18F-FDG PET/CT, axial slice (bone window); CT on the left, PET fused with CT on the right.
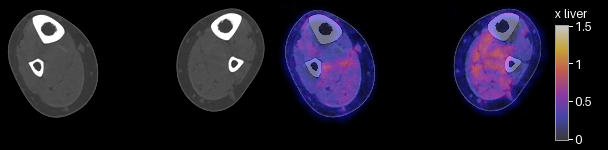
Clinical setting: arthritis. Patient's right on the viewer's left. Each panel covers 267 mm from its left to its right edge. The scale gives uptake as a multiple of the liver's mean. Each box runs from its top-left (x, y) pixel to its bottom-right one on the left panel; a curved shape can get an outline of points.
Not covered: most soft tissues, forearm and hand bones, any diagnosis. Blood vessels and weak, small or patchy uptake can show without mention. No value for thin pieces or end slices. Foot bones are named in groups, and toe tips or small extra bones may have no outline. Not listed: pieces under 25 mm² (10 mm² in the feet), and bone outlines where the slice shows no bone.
The slice passes through the lower legs.
| Structure | Location | Uptake |
|---|---|---|
| left fibula | (228, 56) to (244, 72) | - |
| right fibula | (28, 58) to (44, 77) | - |
| left tibia | (211, 12) to (241, 40) | mean uptake 0.2 times the liver's |
| right tibia | (31, 13) to (64, 44) | mean uptake 0.1 times the liver's |